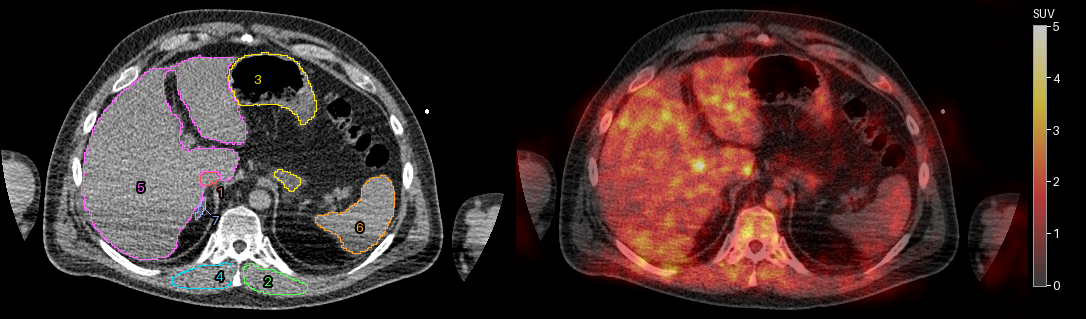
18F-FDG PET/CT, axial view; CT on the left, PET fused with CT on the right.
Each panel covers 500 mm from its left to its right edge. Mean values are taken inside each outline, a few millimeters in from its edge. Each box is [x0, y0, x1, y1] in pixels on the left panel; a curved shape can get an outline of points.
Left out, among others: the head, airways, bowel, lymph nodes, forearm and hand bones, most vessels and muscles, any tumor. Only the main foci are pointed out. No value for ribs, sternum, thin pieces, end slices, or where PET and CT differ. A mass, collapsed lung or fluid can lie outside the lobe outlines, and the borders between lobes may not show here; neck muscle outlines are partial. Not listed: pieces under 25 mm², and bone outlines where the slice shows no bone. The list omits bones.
Abdomen.
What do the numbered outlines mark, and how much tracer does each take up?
1: inferior vena cava
2: left deep back muscles, SUVmean about 1.7
3: stomach, SUVmean about 0.5
4: right deep back muscles, SUVmean about 1.9
5: liver, SUVmean about 2.0
6: spleen, SUVmean about 1.1
7: right adrenal gland
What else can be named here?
Pancreas: [343, 188, 350, 193]
Aorta: [249, 189, 270, 210]; SUVmean about 1.3
Portal and splenic vein: [181, 134, 194, 148] and [323, 194, 333, 202]